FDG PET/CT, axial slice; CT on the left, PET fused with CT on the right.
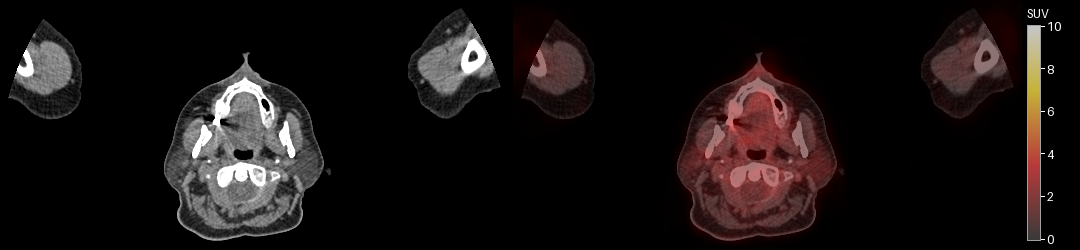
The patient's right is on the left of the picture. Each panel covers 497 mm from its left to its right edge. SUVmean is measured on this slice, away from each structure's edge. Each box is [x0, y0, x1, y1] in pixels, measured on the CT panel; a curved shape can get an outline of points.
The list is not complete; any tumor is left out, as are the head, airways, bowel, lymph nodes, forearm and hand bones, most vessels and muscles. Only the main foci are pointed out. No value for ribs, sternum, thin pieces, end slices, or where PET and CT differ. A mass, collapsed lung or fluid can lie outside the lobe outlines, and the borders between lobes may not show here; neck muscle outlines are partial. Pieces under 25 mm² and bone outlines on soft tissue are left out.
Level of the upper cervical spine.
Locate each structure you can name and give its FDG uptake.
On this slice:
Left humerus: [461, 39, 485, 73]; mean SUV 0.8
Right humerus: [17, 53, 32, 76]
Cervical vertebrae (parts of two levels): [217, 162, 265, 186] and [235, 168, 247, 180] and [271, 172, 279, 180]; mean SUV 1.8